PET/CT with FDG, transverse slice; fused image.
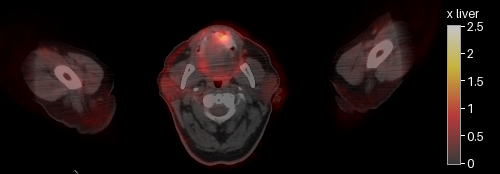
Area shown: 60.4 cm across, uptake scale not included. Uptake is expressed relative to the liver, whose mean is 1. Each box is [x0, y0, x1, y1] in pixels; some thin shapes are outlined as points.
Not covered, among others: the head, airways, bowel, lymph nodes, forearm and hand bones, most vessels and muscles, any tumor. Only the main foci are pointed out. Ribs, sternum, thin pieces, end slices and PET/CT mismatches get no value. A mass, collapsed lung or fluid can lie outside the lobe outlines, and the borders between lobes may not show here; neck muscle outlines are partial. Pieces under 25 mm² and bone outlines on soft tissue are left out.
Level of the upper cervical spine.
On this slice:
Left humerus: [368, 39, 393, 67]; mean uptake 0.2 times the liver's
Right humerus: [54, 65, 80, 87]; mean uptake 0.3 times the liver's
Cervical vertebrae (parts of two levels): [224, 93, 233, 106] and [238, 94, 244, 99] and [215, 94, 222, 103] and [203, 95, 213, 106] and [206, 108, 233, 122]